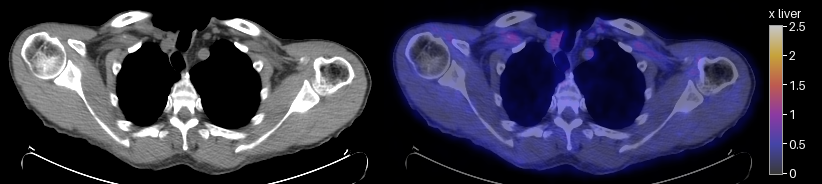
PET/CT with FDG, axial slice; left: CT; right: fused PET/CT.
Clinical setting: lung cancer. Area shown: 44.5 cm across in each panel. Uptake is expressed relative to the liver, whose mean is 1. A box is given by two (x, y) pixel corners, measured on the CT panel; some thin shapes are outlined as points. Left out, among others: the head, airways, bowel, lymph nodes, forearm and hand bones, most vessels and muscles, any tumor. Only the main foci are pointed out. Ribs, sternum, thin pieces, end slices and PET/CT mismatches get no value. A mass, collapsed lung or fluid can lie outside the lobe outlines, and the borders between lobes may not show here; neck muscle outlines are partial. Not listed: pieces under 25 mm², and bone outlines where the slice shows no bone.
Thoracic level.
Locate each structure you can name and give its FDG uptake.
Anatomy and uptake:
Upper lobe of the left lung: (190, 40)-(260, 127); about 0.2 x liver
Upper lobe of the right lung: (117, 43)-(178, 124); about 0.2 x liver
Left paraspinal muscles: (188, 128)-(209, 149); about 0.4 x liver
Right paraspinal muscles: (159, 125)-(181, 149); about 0.4 x liver
Left clavicle: (228, 19)-(259, 34)
Right clavicle: (112, 13)-(145, 26)
Left humerus: (311, 56)-(353, 95); about 0.1 x liver
Right humerus: (22, 32)-(66, 78); about 0.1 x liver
Left scapula: outline (306, 79) (318, 95) (318, 100) (306, 110) (283, 120) (258, 143) (237, 150) (241, 144) (251, 143) (271, 130) (284, 117); about 0.2 x liver
Right scapula: outline (69, 40) (79, 41) (84, 46) (84, 54) (77, 58) (76, 64) (81, 71) (81, 87) (87, 103) (114, 133) (127, 139) (126, 144) (106, 131) (77, 94) (55, 82) (70, 55); about 0.3 x liver
Vertebrae (parts of three levels): (172, 77)-(196, 98) and (174, 100)-(193, 113) and outline (173, 117) (183, 124) (194, 120) (197, 121) (196, 124) (186, 130) (184, 140) (186, 148) (183, 148) (184, 140) (181, 130) (170, 121) and (200, 130)-(208, 137) and (160, 131)-(166, 136); about 0.5 x liver
Right ribs: (128, 43)-(140, 52) and (113, 63)-(120, 74) and (110, 94)-(117, 106) and (166, 96)-(171, 109) and (118, 121)-(130, 129) and (136, 127)-(158, 136)
Left ribs: (235, 43)-(247, 52) and (253, 61)-(261, 71) and (260, 89)-(266, 99) and (196, 99)-(201, 109) and (252, 114)-(263, 124) and (207, 125)-(244, 138)